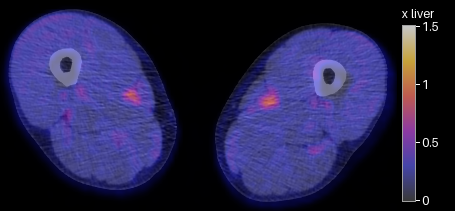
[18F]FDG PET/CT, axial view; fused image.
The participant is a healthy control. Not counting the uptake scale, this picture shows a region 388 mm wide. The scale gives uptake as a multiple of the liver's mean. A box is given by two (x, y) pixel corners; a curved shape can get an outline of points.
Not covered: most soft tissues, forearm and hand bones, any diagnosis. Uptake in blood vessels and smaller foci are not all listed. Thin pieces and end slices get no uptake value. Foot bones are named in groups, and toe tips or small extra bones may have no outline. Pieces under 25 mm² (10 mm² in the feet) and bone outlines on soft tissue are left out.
Thigh level.
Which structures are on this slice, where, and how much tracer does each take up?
Outlined structures:
- Left femur: (313, 59)-(345, 96); mean uptake 0.1 times the liver's
- Right femur: (49, 48)-(81, 85); mean uptake 0.1 times the liver's